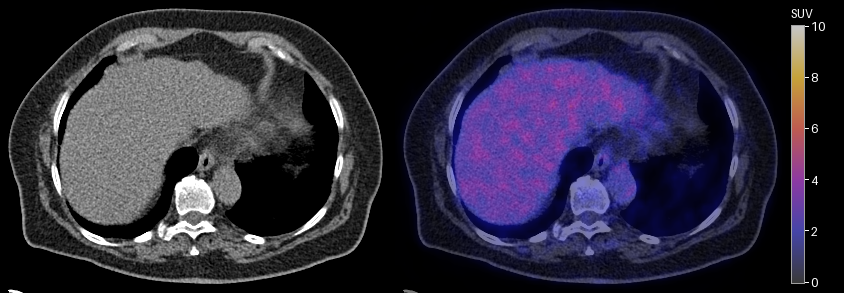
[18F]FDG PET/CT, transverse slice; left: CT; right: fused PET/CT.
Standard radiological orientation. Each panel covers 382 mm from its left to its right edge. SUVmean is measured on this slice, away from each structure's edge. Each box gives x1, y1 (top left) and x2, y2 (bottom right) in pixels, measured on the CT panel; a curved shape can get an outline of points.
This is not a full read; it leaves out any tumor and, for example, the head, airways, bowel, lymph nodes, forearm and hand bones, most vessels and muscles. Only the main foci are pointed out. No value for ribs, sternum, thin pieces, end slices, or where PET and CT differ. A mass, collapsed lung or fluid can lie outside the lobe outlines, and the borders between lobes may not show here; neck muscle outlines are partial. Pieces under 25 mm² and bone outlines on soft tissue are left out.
Level of the lung bases and upper abdomen.
Liver, x1=60 y1=58 x2=247 y2=224, SUVmean 3.0. Left lower lobe, x1=227 y1=125 x2=337 y2=236, SUVmean 0.7. The right lower lobe is at outline 184,148 195,151 195,167 176,181 166,213 143,233 132,237 100,236 80,225 74,217 73,212 99,226 127,226 146,217 161,197 168,160 174,152 and x1=59 y1=100 x2=73 y2=140, SUVmean 0.8. The right middle lobe is at outline 110,57 113,57 112,62 104,66 95,84 87,88 75,100 71,99 82,81 102,61. Left upper lobe at x1=304 y1=75 x2=335 y2=124. Aorta, x1=213 y1=168 x2=241 y2=205, SUVmean 2.2. Inferior vena cava, x1=170 y1=131 x2=195 y2=147, SUVmean 2.1. Left deep back muscles, x1=199 y1=235 x2=247 y2=256, SUVmean 0.9. Right deep back muscles x1=139 y1=235 x2=189 y2=259: SUVmean 0.8. Vertebrae (parts of two levels) x1=176 y1=179 x2=212 y2=216 and x1=162 y1=220 x2=216 y2=239 and x1=191 y1=246 x2=198 y2=254: SUVmean 1.6. Right ribs at x1=54 y1=94 x2=66 y2=131 and x1=51 y1=166 x2=61 y2=196 and x1=82 y1=231 x2=119 y2=245 and x1=136 y1=231 x2=152 y2=241. Left ribs at x1=330 y1=98 x2=343 y2=127 and x1=334 y1=157 x2=341 y2=177 and x1=293 y1=209 x2=324 y2=236 and x1=245 y1=235 x2=263 y2=242.